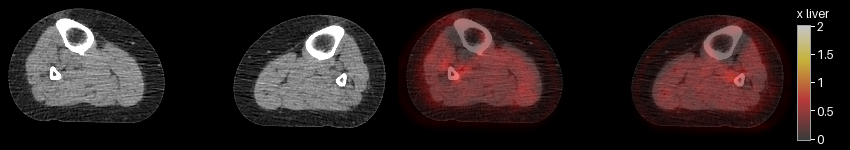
PET/CT with FDG, axial view; CT on the left, PET fused with CT on the right.
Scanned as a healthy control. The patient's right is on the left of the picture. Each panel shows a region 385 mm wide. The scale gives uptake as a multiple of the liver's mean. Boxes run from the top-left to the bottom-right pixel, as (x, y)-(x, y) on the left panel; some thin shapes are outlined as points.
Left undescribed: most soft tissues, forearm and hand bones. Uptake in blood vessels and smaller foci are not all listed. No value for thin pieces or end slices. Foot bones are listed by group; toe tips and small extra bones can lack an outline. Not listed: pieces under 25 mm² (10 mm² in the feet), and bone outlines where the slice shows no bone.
Lower legs.
Left fibula at (336, 74)-(346, 86). Right fibula: (50, 67)-(60, 79). Left tibia, (306, 25)-(343, 60), mean uptake 0.2 times the liver's. Right tibia, (56, 18)-(93, 54), mean uptake 0.2 times the liver's.